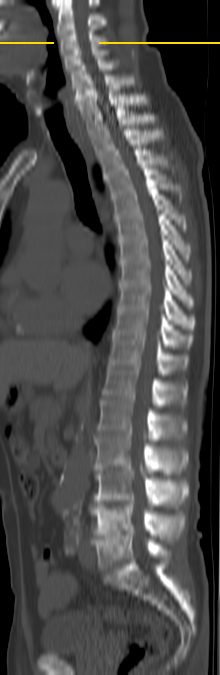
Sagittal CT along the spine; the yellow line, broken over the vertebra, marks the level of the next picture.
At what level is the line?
The line runs through the body of C3.
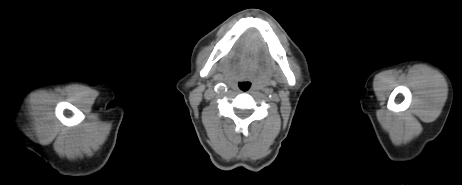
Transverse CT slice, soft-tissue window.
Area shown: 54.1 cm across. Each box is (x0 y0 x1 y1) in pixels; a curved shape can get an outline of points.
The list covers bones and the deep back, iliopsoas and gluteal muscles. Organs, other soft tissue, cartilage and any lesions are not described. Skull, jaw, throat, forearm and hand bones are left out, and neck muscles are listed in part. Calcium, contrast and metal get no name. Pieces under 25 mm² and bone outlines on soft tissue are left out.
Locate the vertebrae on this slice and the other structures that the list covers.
Structures:
C3 vertebra: (217 94 268 135)
Left humerus: (388 85 411 111)
Right humerus: (55 102 82 125)